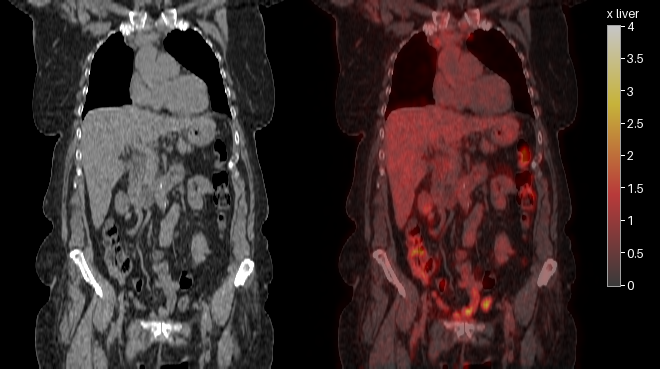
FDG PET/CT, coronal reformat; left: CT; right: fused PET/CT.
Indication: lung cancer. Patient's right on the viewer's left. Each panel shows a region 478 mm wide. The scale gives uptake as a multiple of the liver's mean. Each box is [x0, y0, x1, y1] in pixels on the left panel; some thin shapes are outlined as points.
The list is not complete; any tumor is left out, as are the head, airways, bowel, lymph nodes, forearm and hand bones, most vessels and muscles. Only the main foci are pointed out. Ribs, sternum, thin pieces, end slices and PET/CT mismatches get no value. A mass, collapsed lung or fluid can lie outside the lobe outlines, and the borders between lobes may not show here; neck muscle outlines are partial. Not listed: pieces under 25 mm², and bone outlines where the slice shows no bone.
The plane lies in the middle of the trunk.
On this slice:
- Bladder: [150, 316, 167, 321]
- Right kidney: [115, 191, 129, 215]; about 1.3 x liver
- Liver: outline 103,106 136,106 137,109 147,109 148,113 154,113 155,116 169,116 170,119 202,119 202,121 190,124 189,127 182,127 181,130 169,130 168,133 160,133 156,140 148,140 147,143 141,140 140,137 133,137 129,143 126,143 118,156 123,163 121,177 118,178 110,191 109,205 105,218 102,219 102,224 99,227 95,227 92,221 89,191 86,187 86,175 82,162 81,138 83,119 86,113 89,112 89,109 102,109; here 1.0 times the whole liver's mean
- Lower lobe of the left lung: [224, 106, 230, 115]
- Lower lobe of the right lung: outline 98,100 119,100 120,105 93,105 92,108 86,109 85,115 82,118 84,106 88,106 89,103 97,103
- Middle lobe of the right lung: [86, 69, 131, 105]; about 0.2 x liver
- Upper lobe of the left lung: [165, 28, 226, 108]; about 0.2 x liver
- Upper lobe of the right lung: [92, 34, 132, 71]; about 0.3 x liver
- Pancreas: [141, 153, 158, 183] and [177, 138, 191, 152]; about 0.8 x liver
- Stomach with its contents: [187, 119, 215, 146]; about 0.8 x liver
- Heart muscle: outline 175,75 197,75 198,78 204,81 209,97 209,105 204,109 204,112 199,112 198,115 177,115 176,112 169,112 169,109 163,105 162,94 176,109 201,109 204,105 205,97 198,81 187,77 186,80 180,80 179,83 175,84 175,87 172,87 170,81
- Right atrium: [128, 72, 159, 108]; about 0.7 x liver
- Left ventricle: [162, 78, 204, 108]; about 0.6 x liver
- Aorta: [136, 44, 165, 87] and [155, 191, 166, 209]; about 0.7 x liver
- Left external iliac or femoral artery: [202, 300, 212, 330]
- Right external iliac or femoral artery: [118, 291, 123, 302]
- Right femoral artery: [111, 322, 113, 330]
- Left femoral vein: [201, 316, 205, 330]
- Right external iliac or femoral vein: [115, 300, 124, 330]
- Portal or splenic vein: [130, 138, 154, 155] and [166, 147, 172, 152]
- Pulmonary trunk: [157, 53, 178, 77]; about 0.7 x liver
- Right gluteus minimus: [76, 269, 82, 284]
- Left iliopsoas muscle: [211, 269, 236, 324]; about 0.3 x liver
- Right iliopsoas muscle: [92, 269, 117, 330]; about 0.5 x liver
- Left iliac bone: [235, 260, 253, 287]; about 0.6 x liver
- Left pubis: [162, 322, 181, 337]
- Right iliac bone: outline 71,250 80,250 82,253 85,265 88,271 91,272 91,277 94,278 95,284 100,288 100,296 99,293 96,293 93,285 89,284 88,280 85,280 79,266 75,265 73,259 70,259; about 0.6 x liver
- Right pubis: [141, 322, 159, 337]; about 0.6 x liver
- Left clavicle: [162, 9, 176, 27]; about 0.7 x liver
- Right clavicle: [130, 13, 146, 30]; about 0.8 x liver
- Right ribs: [120, 25, 125, 33] and [97, 41, 102, 46] and [88, 53, 92, 58] and [85, 69, 88, 77] and [83, 88, 87, 93] and [78, 106, 82, 115] and [76, 128, 80, 137] and [76, 150, 80, 158] and [76, 169, 80, 174]
- Left ribs: [180, 22, 187, 30] and [195, 28, 201, 33] and [206, 41, 211, 46] and [215, 53, 220, 62] and [221, 69, 225, 77] and [225, 88, 229, 96] and [230, 106, 235, 118] and [235, 131, 238, 143] and [233, 156, 238, 162]
Increased uptake in or close to the bladder lies at [163, 310, 168, 315]; up to 2.5 x liver.
Further areas of uptake in the abdomen or pelvis: [180, 300, 185, 309] and [110, 250, 118, 252]; brightest of these: up to 2.7 x liver.